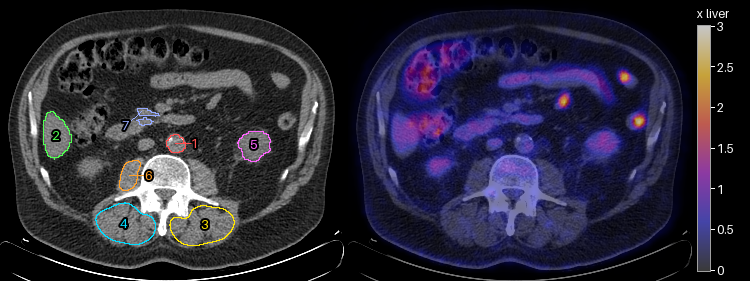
PET/CT with FDG, axial slice; left: CT; right: fused PET/CT.
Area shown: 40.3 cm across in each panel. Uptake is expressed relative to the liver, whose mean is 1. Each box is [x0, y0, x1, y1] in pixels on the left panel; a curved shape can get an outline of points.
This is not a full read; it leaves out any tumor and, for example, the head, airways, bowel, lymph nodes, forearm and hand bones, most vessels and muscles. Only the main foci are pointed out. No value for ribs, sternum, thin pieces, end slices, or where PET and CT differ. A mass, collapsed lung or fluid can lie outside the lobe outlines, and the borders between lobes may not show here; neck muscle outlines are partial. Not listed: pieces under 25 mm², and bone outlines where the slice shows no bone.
Abdominal level.
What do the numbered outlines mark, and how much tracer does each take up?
1: aorta, about 0.6 x liver
2: liver, mean uptake on this slice 0.9 times the whole liver's mean
3: left paraspinal muscles, about 0.2 x liver
4: right paraspinal muscles, about 0.2 x liver
5: left kidney, about 1.0 x liver
6: right psoas muscle, about 0.2 x liver
7: pancreas
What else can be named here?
Right kidney: [77, 157, 103, 177]
IVC: [138, 138, 154, 150]
Left psoas muscle: [190, 161, 215, 194]; about 0.3 x liver
Vertebrae (parts of two levels): outline 162,155 179,158 188,169 190,190 211,200 212,204 192,198 187,202 185,216 180,212 179,202 173,197 176,190 167,187 153,189 157,198 151,198 143,212 140,199 136,195 115,199 136,190 141,185 146,163 153,157 and [149, 200, 158, 211] and outline 172,201 176,202 179,213 172,211 166,215 164,221 165,232 164,234 160,234 158,228 161,214 168,209 168,205; about 0.6 x liver
Right rib: [41, 168, 49, 184]
Left rib: [282, 171, 287, 178]
Further areas of uptake in the abdomen or pelvis: [287, 117, 294, 125], [274, 74, 279, 79] and [213, 97, 218, 104]; highest among them: up to 2.8 x liver.